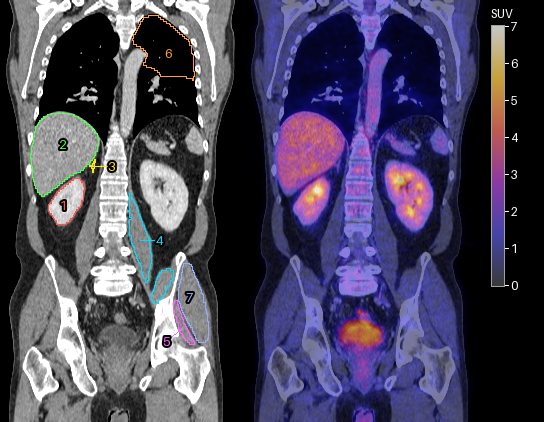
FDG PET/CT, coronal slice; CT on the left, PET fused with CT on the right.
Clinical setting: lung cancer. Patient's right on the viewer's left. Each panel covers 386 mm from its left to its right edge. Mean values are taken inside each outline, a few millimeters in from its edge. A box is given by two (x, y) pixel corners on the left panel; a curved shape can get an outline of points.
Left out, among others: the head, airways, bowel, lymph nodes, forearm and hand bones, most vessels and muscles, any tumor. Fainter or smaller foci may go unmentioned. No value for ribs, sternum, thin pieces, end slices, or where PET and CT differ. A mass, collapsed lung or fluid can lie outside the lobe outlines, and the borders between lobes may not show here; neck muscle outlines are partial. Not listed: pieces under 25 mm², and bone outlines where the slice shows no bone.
The plane lies in the back part of the trunk.
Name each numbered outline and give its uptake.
1: right kidney, SUVmean 3.9
2: liver, SUVmean 3.4
3: right adrenal gland
4: left iliopsoas, SUVmean 0.9
5: left gluteus minimus, SUVmean 1.0
6: left upper lobe, SUVmean 0.5
7: left gluteus medius, SUVmean 1.0
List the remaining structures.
Urinary bladder: (99, 324)-(135, 342); peak SUV 5.8 in this picture
Left kidney: (139, 159)-(188, 232); SUVmean 3.5
Left lower lobe: (133, 66)-(198, 136); SUVmean 0.8
Right lower lobe: (35, 66)-(116, 143); SUVmean 0.9
Right upper lobe: (44, 13)-(118, 83); SUVmean 0.6
Spleen: (185, 128)-(202, 155) and (146, 143)-(169, 155); SUVmean 1.8
Stomach: (141, 135)-(144, 138)
Aorta: (119, 49)-(144, 138); SUVmean 2.2
Left iliac vein: (136, 294)-(144, 307)
Portal and splenic vein: (169, 144)-(175, 149)
Pulmonary artery: (153, 75)-(158, 85)
Right gluteus medius: (20, 264)-(52, 352); SUVmean 0.9
Right gluteus minimus: (37, 304)-(59, 348); SUVmean 1.0
Right psoas: (76, 189)-(97, 273); SUVmean 0.8
Right iliopsoas: (56, 268)-(77, 297); SUVmean 0.9
Left ilium and acetabulum: outline (179, 251) (184, 253) (185, 258) (175, 281) (175, 290) (172, 298) (173, 322) (177, 328) (177, 335) (173, 338) (165, 338) (160, 343) (159, 348) (165, 354) (166, 359) (153, 367) (150, 353) (152, 334) (156, 322) (155, 309) (159, 300) (171, 292) (171, 287) (176, 277) (176, 255); SUVmean 0.9
Left inferior pubic (ischiopubic) ramus and ischium: (139, 375)-(149, 389)
Right ilium, acetabulum and ischium: outline (48, 255) (53, 261) (55, 280) (59, 292) (65, 298) (69, 298) (76, 309) (76, 325) (83, 343) (85, 368) (97, 388) (94, 395) (87, 395) (74, 382) (70, 364) (58, 346) (57, 338) (61, 323) (61, 309) (56, 287) (53, 284) (49, 268) (44, 262) (45, 257); SUVmean 1.0
Sacrum: (94, 279)-(130, 295); SUVmean 1.8
Left clavicle: (164, 0)-(174, 5)
Right clavicle: (72, 0)-(82, 7)
Left femur: (157, 336)-(209, 404); SUVmean 0.6
Right femur: (23, 347)-(57, 400); SUVmean 0.6
Left humerus: (198, 0)-(208, 3)
Right humerus: (37, 0)-(51, 5)
Left scapula: outline (176, 0) (197, 0) (200, 4) (207, 4) (208, 6) (206, 27) (214, 51) (215, 95) (213, 100) (211, 98) (212, 68) (204, 34) (198, 21) (189, 12) (176, 7); SUVmean 0.8
Right scapula: outline (52, 0) (56, 0) (58, 4) (59, 4) (60, 2) (62, 1) (62, 0) (69, 0) (70, 7) (69, 8) (67, 8) (66, 10) (58, 10) (57, 12) (55, 12) (53, 16) (51, 17) (50, 20) (48, 20) (45, 24) (44, 27) (42, 28) (39, 34) (39, 38) (36, 43) (36, 46) (34, 49) (34, 53) (33, 54) (33, 57) (32, 58) (32, 61) (31, 62) (31, 67) (30, 68) (30, 72) (28, 75) (28, 80) (26, 81) (26, 87) (25, 88) (25, 95) (24, 97) (22, 97) (21, 94) (22, 93) (23, 86) (26, 82) (26, 79) (27, 78) (27, 75) (28, 74) (28, 71) (29, 70) (29, 64) (31, 61) (31, 54) (32, 53) (32, 49) (34, 46) (35, 39) (37, 35) (37, 32) (38, 31) (38, 13) (37, 12) (37, 9) (36, 8) (37, 6) (46, 6) (47, 4) (48, 4) (49, 2) (51, 2); SUVmean 0.9
Vertebrae (parts of 13 levels): (109, 0)-(116, 1) and (131, 0)-(136, 1) and (99, 0)-(117, 10) and (131, 0)-(146, 10) and (115, 15)-(134, 31) and (118, 32)-(131, 46) and (122, 45)-(127, 48) and (109, 135)-(120, 142) and (105, 143)-(125, 158) and (101, 161)-(127, 179) and (99, 182)-(128, 198) and (99, 203)-(127, 220) and (99, 223)-(125, 241) and (119, 246)-(130, 254) and (96, 248)-(104, 256) and (106, 259)-(114, 262) and (91, 264)-(134, 278); SUVmean 2.1
Right ribs: (84, 2)-(100, 14) and (109, 15)-(112, 20) and (62, 23)-(69, 31) and (51, 36)-(55, 42) and (45, 47)-(50, 53) and (42, 58)-(47, 65) and (39, 71)-(45, 80) and (37, 88)-(41, 97) and (34, 109)-(37, 119) and (28, 133)-(32, 145) and (26, 165)-(30, 175) and (31, 197)-(34, 202)
Left ribs: (146, 2)-(166, 18) and (136, 15)-(141, 20) and (179, 26)-(187, 33) and (190, 39)-(195, 46) and (194, 51)-(198, 59) and (195, 66)-(199, 74) and (195, 79)-(200, 89) and (196, 96)-(201, 106) and (198, 116)-(202, 127) and (204, 141)-(206, 151) and (204, 171)-(207, 179) and (197, 199)-(200, 203)
Increased uptake in or close to the left kidney lies at (148, 173)-(166, 188), (162, 206)-(169, 217) and (171, 184)-(176, 188); brightest of these: peak SUV 6.6 in this picture. Increased uptake in or close to the right kidney lies at (60, 184)-(77, 202); peak above SUV 7, the top of the scale.